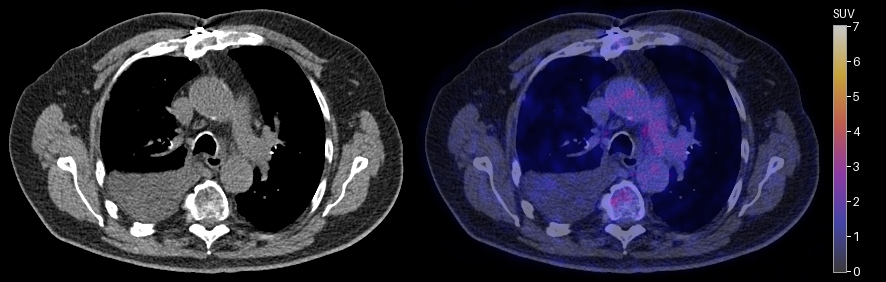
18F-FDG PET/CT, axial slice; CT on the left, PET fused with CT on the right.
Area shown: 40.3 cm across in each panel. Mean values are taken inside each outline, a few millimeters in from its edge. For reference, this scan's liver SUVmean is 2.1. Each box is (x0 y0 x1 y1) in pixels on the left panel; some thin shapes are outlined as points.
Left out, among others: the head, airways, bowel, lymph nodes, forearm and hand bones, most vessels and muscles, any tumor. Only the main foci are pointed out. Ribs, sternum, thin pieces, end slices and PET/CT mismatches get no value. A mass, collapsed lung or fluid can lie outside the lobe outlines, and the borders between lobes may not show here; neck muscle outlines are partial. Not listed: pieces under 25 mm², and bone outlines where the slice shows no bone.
Chest.
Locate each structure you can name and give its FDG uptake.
| Structure | Location | Uptake |
|---|---|---|
| left lower lobe | (236 170 318 230) | SUVmean 0.6, well below the liver |
| left upper lobe | (230 47 324 180) | SUVmean 0.5, well below the liver |
| right upper lobe | (101 56 198 175) | SUVmean 0.7, well below the liver |
| aorta | (190 77 231 118) and (221 157 252 193) | SUVmean 1.6, below the liver |
| pulmonary artery | (236 116 264 163) | - |
| left deep back muscles | (215 236 249 253) | SUVmean 0.5 |
| right deep back muscles | (167 234 203 253) | SUVmean 0.7 |
| left scapula | outline 356,157 363,157 367,160 365,167 352,176 345,186 342,197 324,214 326,207 339,197 | - |
| right scapula | outline 63,157 71,157 74,160 78,188 91,208 101,217 102,225 77,191 73,174 58,165 58,160 | - |
| sternum | (192 30 226 56) | - |
| vertebra | (190 181 227 220) and (190 225 228 246) | SUVmean 1.7 |
| right ribs | (113 44 158 80) and (96 162 103 184) and (107 201 117 217) and (131 224 154 235) | - |
| left ribs | (245 33 261 44) and (312 81 329 120) and (325 139 332 161) and (312 181 324 210) | - |